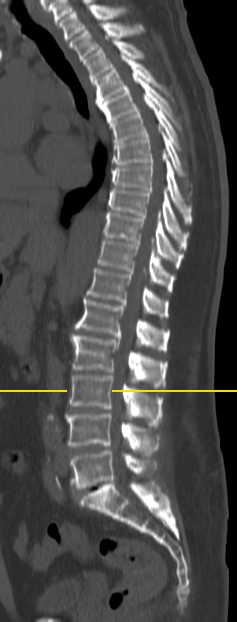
The yellow line on this side view shows where the following axial slice lies.
The line runs through the body of L3.
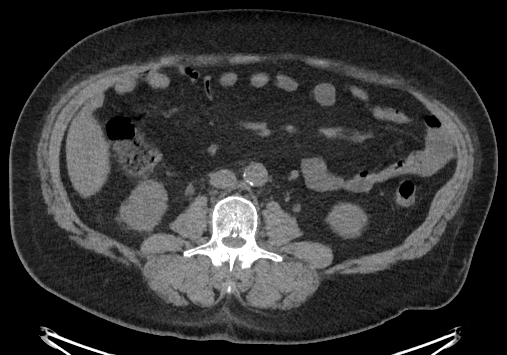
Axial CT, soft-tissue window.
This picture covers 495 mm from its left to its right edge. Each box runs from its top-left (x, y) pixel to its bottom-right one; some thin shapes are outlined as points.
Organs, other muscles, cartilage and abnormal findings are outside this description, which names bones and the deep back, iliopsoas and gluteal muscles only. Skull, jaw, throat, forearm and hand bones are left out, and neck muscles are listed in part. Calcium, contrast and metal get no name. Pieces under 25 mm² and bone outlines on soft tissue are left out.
| Structure | Location |
|---|---|
| part of L2 | (221, 254) to (227, 260) |
| L3 vertebra | (184, 197) to (280, 266) |
| left deep back muscles | (237, 257) to (313, 307) |
| right deep back muscles | (148, 257) to (225, 303) |
| left psoas | (263, 204) to (297, 245) |
| right psoas | (173, 198) to (206, 240) |